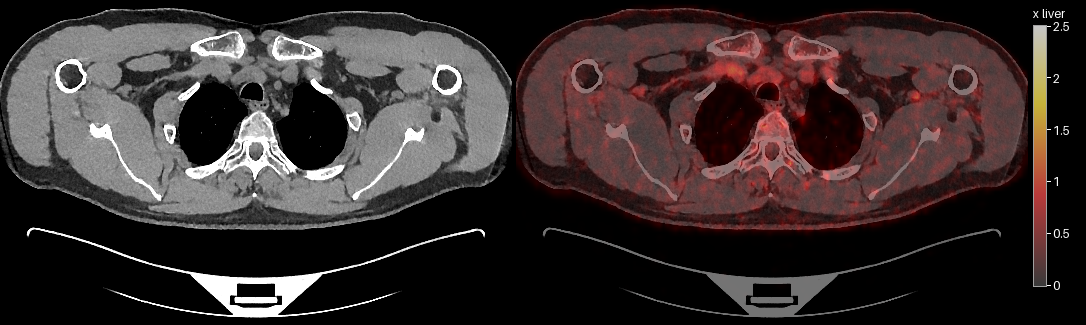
PET/CT with FDG, axial slice; CT on the left, PET fused with CT on the right.
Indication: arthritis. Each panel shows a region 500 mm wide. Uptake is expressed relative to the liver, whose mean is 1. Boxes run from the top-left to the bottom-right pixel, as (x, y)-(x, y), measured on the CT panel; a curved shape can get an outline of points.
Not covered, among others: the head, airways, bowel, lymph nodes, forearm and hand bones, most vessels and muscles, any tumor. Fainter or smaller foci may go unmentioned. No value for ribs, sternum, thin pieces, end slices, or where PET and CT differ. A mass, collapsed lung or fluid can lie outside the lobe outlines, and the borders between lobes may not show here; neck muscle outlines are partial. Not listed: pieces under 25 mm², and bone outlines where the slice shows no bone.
The slice passes through the chest.
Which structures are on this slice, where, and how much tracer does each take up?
Upper lobe of the left lung, (276, 83)-(347, 170), about 0.2 x liver. The upper lobe of the right lung is at (178, 82)-(248, 165), about 0.2 x liver. Left paraspinal muscles (258, 169)-(288, 195): about 0.3 x liver. Right paraspinal muscles (218, 167)-(250, 195): about 0.4 x liver. Left clavicle, (273, 35)-(320, 59), about 0.4 x liver. Right clavicle (193, 31)-(243, 57): about 0.4 x liver. Left humerus, (433, 63)-(461, 94), about 0.2 x liver. Right humerus, (55, 58)-(85, 93), about 0.2 x liver. Left scapula at outline (408, 129) (416, 132) (423, 131) (421, 140) (408, 142) (400, 156) (393, 161) (377, 182) (362, 191) (355, 199) (353, 195) (369, 186) (396, 157). Right scapula: outline (90, 125) (96, 128) (108, 126) (128, 170) (138, 180) (151, 186) (152, 190) (160, 195) (160, 199) (156, 199) (145, 186) (132, 179) (112, 143) (95, 139). The vertebrae (parts of two levels) are at (238, 114)-(274, 139) and outline (244, 141) (252, 143) (248, 148) (248, 157) (252, 161) (260, 160) (264, 154) (259, 141) (268, 141) (269, 153) (286, 168) (284, 176) (272, 167) (265, 167) (253, 180) (252, 172) (240, 165) (226, 173) (224, 166) (241, 154), about 0.6 x liver. Right ribs: (178, 83)-(199, 100) and (164, 124)-(174, 143) and outline (238, 138) (240, 144) (237, 151) (226, 159) (222, 167) (203, 177) (192, 177) (185, 173) (186, 169) (206, 166) (218, 160). Left ribs: (311, 79)-(331, 92) and (348, 112)-(360, 129) and outline (274, 138) (278, 148) (299, 168) (314, 171) (335, 166) (344, 168) (327, 179) (309, 179) (299, 172) (288, 170) (274, 154).